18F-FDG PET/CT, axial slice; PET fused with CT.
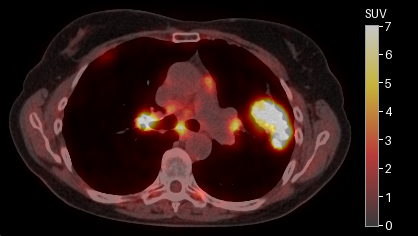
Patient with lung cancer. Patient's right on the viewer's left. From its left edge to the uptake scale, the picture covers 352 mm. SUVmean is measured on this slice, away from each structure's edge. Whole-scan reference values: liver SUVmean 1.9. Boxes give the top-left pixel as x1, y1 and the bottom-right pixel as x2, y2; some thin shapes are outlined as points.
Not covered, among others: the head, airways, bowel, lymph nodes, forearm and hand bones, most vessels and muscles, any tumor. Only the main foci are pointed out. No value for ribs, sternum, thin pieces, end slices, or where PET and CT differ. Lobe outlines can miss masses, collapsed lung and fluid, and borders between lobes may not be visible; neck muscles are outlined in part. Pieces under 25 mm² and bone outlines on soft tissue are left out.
Chest.
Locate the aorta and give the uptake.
At x1=167 y1=62 x2=200 y2=95 and x1=186 y1=133 x2=211 y2=159; mean SUV 1.1, below the liver.
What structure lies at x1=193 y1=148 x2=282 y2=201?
Lower lobe of the left lung, mean SUV 0.5, well below the liver.
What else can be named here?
Vertebrae (parts of two levels): x1=166 y1=149 x2=191 y2=167 and outline 164,154 169,162 191,168 188,187 203,199 205,205 195,205 186,198 165,196 152,202 144,201 147,194 164,185 161,167 and x1=172 y1=202 x2=178 y2=210
Left paraspinal muscles: x1=179 y1=202 x2=211 y2=216
Left ribs: x1=281 y1=80 x2=291 y2=99 and x1=293 y1=108 x2=302 y2=121 and x1=295 y1=129 x2=302 y2=144 and x1=283 y1=162 x2=294 y2=184 and outline 192,177 202,191 215,199 226,202 263,201 254,209 248,210 227,209 215,205 206,201 190,186
Left scapula: x1=292 y1=131 x2=328 y2=181
Right paraspinal muscles: x1=136 y1=200 x2=171 y2=215; mean SUV 1.0
Sternum: x1=172 y1=33 x2=199 y2=42
Lower lobe of the right lung: x1=79 y1=131 x2=177 y2=193; mean SUV 0.5, well below the liver
Upper lobe of the right lung: x1=62 y1=37 x2=197 y2=172; mean SUV 0.3, well below the liver
Pulmonary artery: x1=195 y1=89 x2=229 y2=141; mean SUV 1.0, below the liver
Right scapula: x1=30 y1=113 x2=60 y2=161
Right ribs: x1=72 y1=66 x2=86 y2=87 and x1=58 y1=99 x2=66 y2=110 and x1=55 y1=119 x2=61 y2=135 and x1=62 y1=148 x2=71 y2=170 and x1=130 y1=174 x2=162 y2=197 and x1=89 y1=191 x2=128 y2=202
Upper lobe of the left lung: x1=199 y1=40 x2=294 y2=172; mean SUV 0.5 outside the focus, well below the liver
Focal uptake in the left lung field, in or next to the upper lobe of the left lung, at x1=247 y1=96 x2=294 y2=151: peak above the display maximum of SUV 7. Focal uptake in the right lung field, in or next to the upper lobe of the right lung, at x1=135 y1=109 x2=161 y2=131: peak above the display maximum of SUV 7. There is a focus of increased uptake in the chest, near the midline (peak above the display maximum of SUV 7), at x1=165 y1=103 x2=191 y2=136. Focal uptake at the edge of the upper lobe of the left lung, at x1=231 y1=117 x2=241 y2=135: SUV up to 5.9 here. A focus of increased uptake lies in the chest, left of the midline, next to the upper lobe of the left lung and the aorta, at x1=205 y1=76 x2=213 y2=85; SUV up to 3.9 here.